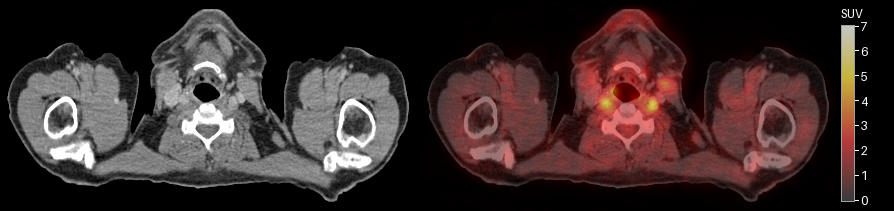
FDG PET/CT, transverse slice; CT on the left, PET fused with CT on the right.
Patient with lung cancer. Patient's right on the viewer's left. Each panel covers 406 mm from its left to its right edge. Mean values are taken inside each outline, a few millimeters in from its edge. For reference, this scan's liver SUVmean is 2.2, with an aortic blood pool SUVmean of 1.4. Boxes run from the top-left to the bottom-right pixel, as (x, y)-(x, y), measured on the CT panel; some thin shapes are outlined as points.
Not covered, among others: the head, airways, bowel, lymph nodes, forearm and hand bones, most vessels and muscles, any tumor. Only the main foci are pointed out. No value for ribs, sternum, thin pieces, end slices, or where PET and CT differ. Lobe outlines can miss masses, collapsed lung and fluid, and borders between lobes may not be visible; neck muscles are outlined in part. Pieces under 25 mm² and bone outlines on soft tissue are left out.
Middle of the neck.
| Structure | Location | Uptake |
|---|---|---|
| left clavicle | (324, 151)-(335, 170) | - |
| right clavicle | (84, 144)-(92, 165) | - |
| left humerus | (337, 99)-(375, 148) | SUVmean about 0.7 |
| right humerus | (44, 96)-(76, 138) | SUVmean about 0.7 |
| left scapula | (333, 147)-(369, 167) | SUVmean about 0.9 |
| right scapula | (51, 139)-(84, 159) | SUVmean about 0.9 |
| cervical vertebrae (parts of two levels) | (199, 103)-(214, 112) and outline (196, 111) (202, 119) (211, 119) (218, 111) (224, 122) (232, 119) (234, 127) (231, 132) (219, 133) (207, 148) (195, 133) (182, 130) (182, 120) (192, 122) | - |
Focal uptake in the middle of the neck, right of the midline, in front of the spine, at (179, 85)-(197, 113): peak SUV 5.2 in this picture. Focal uptake in the middle of the neck, left of the midline, beside the spine, at (223, 97)-(238, 113): peak SUV 5.2 in this picture. A focus of increased uptake lies in the middle of the neck, left of the midline, in front of the spine, at (240, 80)-(249, 88); peak SUV 3.6 in this picture.